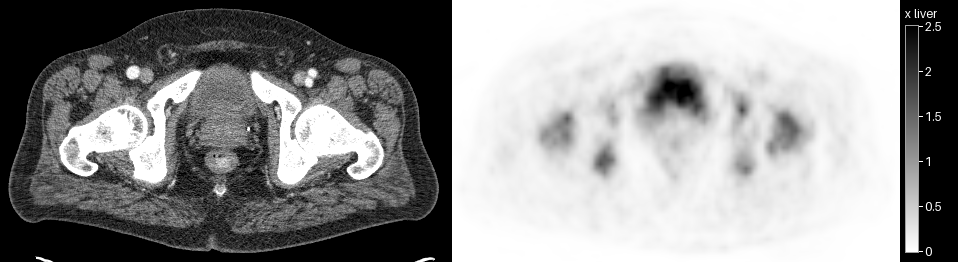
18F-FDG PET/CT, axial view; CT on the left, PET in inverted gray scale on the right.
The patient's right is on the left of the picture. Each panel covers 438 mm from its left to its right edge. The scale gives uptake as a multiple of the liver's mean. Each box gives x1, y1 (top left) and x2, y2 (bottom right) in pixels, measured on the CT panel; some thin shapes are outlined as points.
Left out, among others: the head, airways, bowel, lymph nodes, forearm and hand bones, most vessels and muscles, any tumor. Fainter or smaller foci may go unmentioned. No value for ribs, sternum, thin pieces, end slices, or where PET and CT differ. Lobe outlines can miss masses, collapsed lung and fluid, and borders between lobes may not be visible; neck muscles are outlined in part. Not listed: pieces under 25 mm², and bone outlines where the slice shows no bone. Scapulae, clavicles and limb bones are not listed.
Pelvic level.
Anatomy and uptake:
Left iliac or femoral artery: x1=308 y1=69 x2=316 y2=83
Right iliac or femoral artery: x1=126 y1=66 x2=139 y2=77
Left iliac or femoral vein: x1=292 y1=71 x2=305 y2=85
Right iliac or femoral vein: x1=140 y1=67 x2=153 y2=82
Left gluteus maximus: x1=235 y1=169 x2=407 y2=231; mean uptake 0.1 times the liver's
Right gluteus maximus: x1=40 y1=169 x2=196 y2=227; mean uptake 0.1 times the liver's
Left iliopsoas: x1=321 y1=77 x2=356 y2=116; mean uptake 0.3 times the liver's
Right iliopsoas: x1=97 y1=77 x2=125 y2=102; mean uptake 0.2 times the liver's
Left hip bone: outline 252,72 299,100 300,108 291,120 290,134 317,154 317,159 296,183 284,183 278,177 280,111 276,103 264,102 254,93; mean uptake 0.7 times the liver's
Right hip bone: outline 194,71 199,71 200,76 193,90 185,99 180,102 171,100 163,109 165,176 157,182 137,179 129,152 155,131 155,121 147,108 147,101 163,87; mean uptake 0.8 times the liver's
Coccyx or lowest sacrum: x1=215 y1=189 x2=223 y2=196
Further areas of uptake in the abdomen or pelvis: x1=201 y1=78 x2=243 y2=103; peak over 2.5 x liver, where the scale ends.